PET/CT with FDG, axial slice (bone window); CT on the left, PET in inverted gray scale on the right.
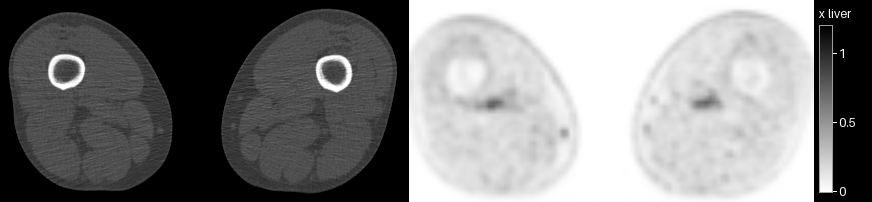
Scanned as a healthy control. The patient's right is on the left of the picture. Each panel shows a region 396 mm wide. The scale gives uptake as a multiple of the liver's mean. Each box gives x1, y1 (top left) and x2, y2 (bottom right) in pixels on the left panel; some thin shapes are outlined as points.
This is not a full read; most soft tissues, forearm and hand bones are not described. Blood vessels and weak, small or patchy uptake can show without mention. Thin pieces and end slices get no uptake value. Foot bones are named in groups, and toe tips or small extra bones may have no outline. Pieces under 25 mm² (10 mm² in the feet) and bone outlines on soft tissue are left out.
Thighs.
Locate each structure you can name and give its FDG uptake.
| Structure | Location | Uptake |
|---|---|---|
| left femur | x1=315 y1=54 x2=352 y2=92 | mean uptake 0.1 times the liver's |
| right femur | x1=47 y1=53 x2=85 y2=90 | mean uptake 0.1 times the liver's |